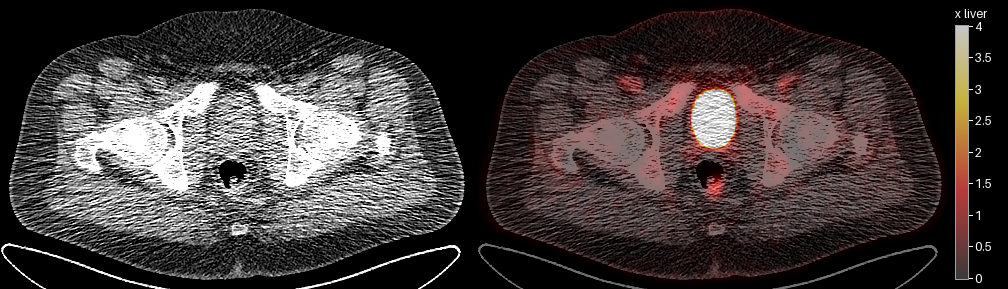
18F-FDG PET/CT, axial view; CT on the left, PET fused with CT on the right.
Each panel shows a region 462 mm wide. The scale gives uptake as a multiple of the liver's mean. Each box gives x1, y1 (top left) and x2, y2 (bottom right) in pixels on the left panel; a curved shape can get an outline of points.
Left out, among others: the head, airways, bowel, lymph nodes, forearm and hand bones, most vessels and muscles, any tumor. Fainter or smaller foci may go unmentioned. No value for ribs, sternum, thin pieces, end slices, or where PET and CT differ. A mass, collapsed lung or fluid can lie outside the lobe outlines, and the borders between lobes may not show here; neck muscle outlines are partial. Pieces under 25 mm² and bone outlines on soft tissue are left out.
Pelvis.
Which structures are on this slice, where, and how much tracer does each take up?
[{"structure": "urinary bladder", "location": "x1=216 y1=93 x2=253 y2=126", "uptake": "peak over 4 x liver, where the scale ends"}, {"structure": "left femoral artery", "location": "x1=308 y1=73 x2=316 y2=81"}, {"structure": "right femoral artery", "location": "x1=147 y1=76 x2=155 y2=84"}, {"structure": "left femoral vein", "location": "x1=297 y1=76 x2=310 y2=88"}, {"structure": "right femoral vein", "location": "x1=154 y1=77 x2=166 y2=88"}, {"structure": "left gluteus maximus", "location": "x1=264 y1=156 x2=429 y2=239", "uptake": "mean uptake 0.2 times the liver's"}, {"structure": "right gluteus maximus", "location": "x1=56 y1=169 x2=210 y2=244", "uptake": "mean uptake 0.2 times the liver's"}, {"structure": "right gluteus medius", "location": "x1=65 y1=125 x2=76 y2=145"}, {"structure": "left iliopsoas", "location": "x1=317 y1=74 x2=352 y2=107", "uptake": "mean uptake 0.2 times the liver's"}, {"structure": "right iliopsoas", "location": "x1=114 y1=80 x2=144 y2=108", "uptake": "mean uptake 0.2 times the liver's"}, {"structure": "left acetabulum, superior pubic ramus and ischium", "location": "outline 260,85 269,86 280,96 316,106 312,116 298,123 293,138 300,148 309,149 326,162 295,187 288,187 284,181 288,155 285,122 260,102 256,92", "uptake": "mean uptake 0.6 times the liver's"}, {"structure": "right acetabulum, superior pubic ramus and ischium", "location": "outline 204,83 212,83 215,87 203,112 184,123 183,161 189,184 184,192 177,192 154,179 156,177 151,175 151,165 148,164 164,156 176,139 170,126 160,121 157,111 183,100 196,86", "uptake": "mean uptake 0.6 times the liver's"}, {"structure": "coccyx or lowest sacrum", "location": "x1=231 y1=225 x2=246 y2=233"}, {"structure": "left femur", "location": "x1=302 y1=111 x2=365 y2=162 and x1=374 y1=132 x2=389 y2=159", "uptake": "mean uptake 0.2 times the liver's"}, {"structure": "right femur", "location": "x1=74 y1=117 x2=167 y2=171", "uptake": "mean uptake 0.3 times the liver's"}]
Increased uptake in or close to the urinary bladder lies at x1=214 y1=89 x2=259 y2=148; peak over 4 x liver, where the scale ends. The bladder's area of uptake on PET is larger than its outline on the CT.